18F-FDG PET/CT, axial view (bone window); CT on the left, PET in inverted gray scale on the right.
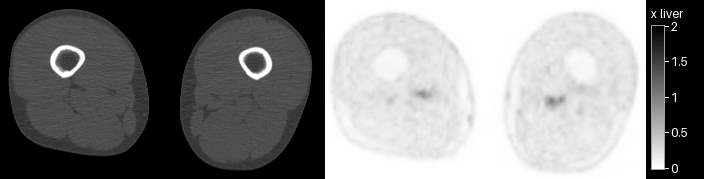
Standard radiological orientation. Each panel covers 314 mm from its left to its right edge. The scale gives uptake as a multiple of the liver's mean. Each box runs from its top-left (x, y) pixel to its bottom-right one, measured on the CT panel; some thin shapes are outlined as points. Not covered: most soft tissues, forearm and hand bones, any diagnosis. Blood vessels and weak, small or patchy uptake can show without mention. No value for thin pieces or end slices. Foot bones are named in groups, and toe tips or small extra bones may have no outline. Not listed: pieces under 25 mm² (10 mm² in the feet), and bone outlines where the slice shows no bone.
The slice passes through the thighs.
Left femur, (238, 45) to (272, 80), mean uptake 0.1 times the liver's. Right femur (49, 44) to (85, 78): mean uptake 0.1 times the liver's.